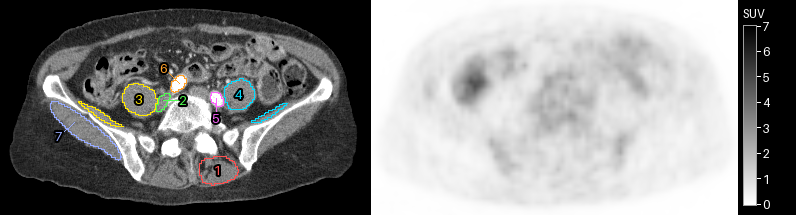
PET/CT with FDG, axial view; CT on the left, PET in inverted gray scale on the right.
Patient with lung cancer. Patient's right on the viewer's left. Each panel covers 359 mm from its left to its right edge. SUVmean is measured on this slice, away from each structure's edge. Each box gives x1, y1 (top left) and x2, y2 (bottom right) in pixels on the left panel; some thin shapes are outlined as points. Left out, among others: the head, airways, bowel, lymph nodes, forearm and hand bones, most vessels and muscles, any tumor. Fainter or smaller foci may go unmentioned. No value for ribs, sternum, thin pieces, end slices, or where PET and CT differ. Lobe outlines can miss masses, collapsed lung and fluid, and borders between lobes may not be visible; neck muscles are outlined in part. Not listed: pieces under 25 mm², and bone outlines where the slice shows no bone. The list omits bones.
Pelvis.
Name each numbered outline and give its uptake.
1: left deep back muscles, SUVmean 0.9
2: right iliac vein
3: right psoas and iliacus, SUVmean 0.6
4: left psoas and iliacus, SUVmean 0.9
5: left iliac artery
6: right iliac artery
7: right gluteus medius, SUVmean 0.7
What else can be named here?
Left iliac vein: x1=190 y1=87 x2=207 y2=99
Right deep back muscles: x1=147 y1=158 x2=187 y2=186; SUVmean 0.8
Left gluteus medius: outline 312,103 320,104 320,109 311,122 283,142 261,152 262,140 276,124; SUVmean 0.6
Further areas of uptake in the abdomen or pelvis: x1=98 y1=80 x2=109 y2=89; peak SUV 4.8 in this picture.